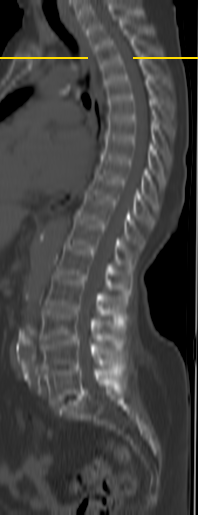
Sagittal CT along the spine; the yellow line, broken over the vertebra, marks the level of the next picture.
The line runs through the body of T3.
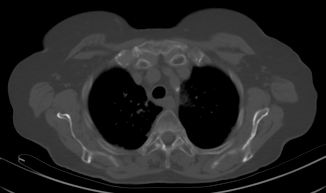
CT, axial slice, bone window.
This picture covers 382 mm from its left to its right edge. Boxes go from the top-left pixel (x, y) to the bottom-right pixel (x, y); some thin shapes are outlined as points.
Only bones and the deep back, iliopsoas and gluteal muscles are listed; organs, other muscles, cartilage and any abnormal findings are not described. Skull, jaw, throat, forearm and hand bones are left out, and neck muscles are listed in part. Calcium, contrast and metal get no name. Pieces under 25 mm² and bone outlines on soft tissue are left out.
| Structure | Location |
|---|---|
| T3 vertebra | (155, 110) to (181, 133) and (163, 146) to (175, 167) |
| part of T4 | (143, 136) to (165, 155) and (172, 136) to (193, 155) |
| left 1st rib | (195, 54) to (208, 65) |
| left 2nd rib | (230, 72) to (242, 94) |
| left 3rd rib | (237, 110) to (242, 127) |
| left 4th rib | outline (182, 130) (198, 150) (209, 150) (227, 142) (229, 144) (217, 153) (198, 154) (185, 142) (181, 134) |
| right 1st rib | (115, 53) to (126, 66) |
| right 2nd rib | (82, 78) to (91, 99) |
| right 3rd rib | (87, 116) to (92, 128) |
| right 4th rib | (99, 140) to (113, 151) and (142, 131) to (155, 150) |
| sternum | (136, 41) to (178, 55) |
| left clavicle | (169, 51) to (186, 65) |
| right clavicle | (135, 56) to (152, 68) |
| left scapula | outline (266, 106) (268, 112) (259, 121) (252, 141) (252, 156) (244, 161) (245, 154) (239, 151) (224, 156) (219, 161) (221, 163) (213, 165) (211, 163) (214, 160) (240, 145) (248, 137) (254, 112) |
| right scapula | outline (57, 113) (68, 114) (75, 136) (88, 148) (105, 151) (114, 157) (116, 165) (102, 154) (93, 154) (89, 162) (84, 161) (82, 148) (73, 136) (70, 124) (66, 119) (59, 118) |
| left deep back muscles | (171, 151) to (191, 166) |
| right deep back muscles | (138, 152) to (162, 167) |